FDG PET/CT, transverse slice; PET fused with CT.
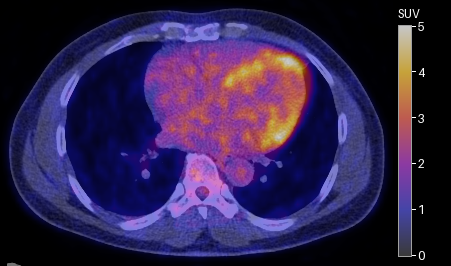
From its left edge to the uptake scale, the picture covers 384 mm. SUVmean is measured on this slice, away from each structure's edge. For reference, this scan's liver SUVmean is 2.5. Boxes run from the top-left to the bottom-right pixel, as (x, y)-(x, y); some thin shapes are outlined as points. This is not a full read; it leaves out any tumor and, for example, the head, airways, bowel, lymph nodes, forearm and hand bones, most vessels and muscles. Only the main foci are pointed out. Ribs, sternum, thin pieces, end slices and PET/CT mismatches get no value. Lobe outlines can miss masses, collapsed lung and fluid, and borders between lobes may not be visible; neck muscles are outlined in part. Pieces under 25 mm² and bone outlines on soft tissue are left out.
Thoracic level.
Anatomy and uptake:
- Lower lobe of the left lung: (234, 142)-(334, 218); mean SUV 0.7, well below the liver
- Lower lobe of the right lung: (69, 125)-(184, 216); mean SUV 0.8, well below the liver
- Middle lobe of the right lung: (66, 43)-(159, 153); mean SUV 0.5, well below the liver
- Upper lobe of the left lung: (288, 65)-(338, 150); mean SUV 0.7, well below the liver
- Heart muscle: outline (271, 58) (287, 60) (299, 69) (304, 78) (305, 96) (290, 131) (274, 144) (263, 145) (255, 139) (255, 132) (279, 125) (291, 107) (294, 86) (289, 75) (274, 68) (263, 71) (244, 85) (221, 88) (218, 85) (246, 66); mean SUV 3.8, above the liver
- Left atrium: (166, 109)-(250, 150); mean SUV 2.3, similar to the liver
- Right atrium: (146, 57)-(204, 116); mean SUV 2.1, below the liver
- Left ventricle: (214, 69)-(293, 133); mean SUV 2.5, similar to the liver
- Right ventricle: (183, 42)-(274, 87); mean SUV 2.2, similar to the liver
- Aorta: (225, 158)-(253, 187); mean SUV 2.0, below the liver
- Left paraspinal muscles: (208, 209)-(251, 241); mean SUV 0.8
- Right paraspinal muscles: (154, 209)-(201, 239); mean SUV 0.9
- Sternum: (186, 25)-(211, 41)
- Vertebrae (parts of two levels): (171, 154)-(234, 218) and (198, 206)-(205, 218); mean SUV 1.9
- Right ribs: (105, 35)-(130, 54) and (61, 75)-(77, 105) and (57, 128)-(65, 156) and (69, 175)-(93, 211) and outline (179, 183) (183, 185) (183, 193) (159, 218) (137, 228) (125, 228) (121, 225) (142, 219) (161, 208)
- Left ribs: (308, 55)-(333, 85) and (339, 114)-(345, 144) and (320, 165)-(336, 201) and outline (222, 184) (243, 211) (271, 222) (291, 220) (290, 224) (279, 230) (269, 230) (254, 224) (222, 195)